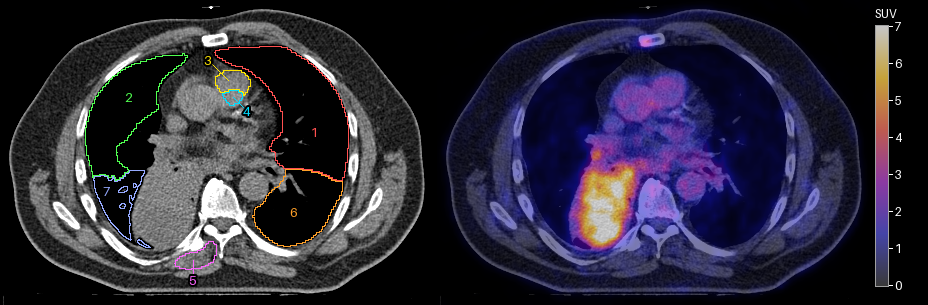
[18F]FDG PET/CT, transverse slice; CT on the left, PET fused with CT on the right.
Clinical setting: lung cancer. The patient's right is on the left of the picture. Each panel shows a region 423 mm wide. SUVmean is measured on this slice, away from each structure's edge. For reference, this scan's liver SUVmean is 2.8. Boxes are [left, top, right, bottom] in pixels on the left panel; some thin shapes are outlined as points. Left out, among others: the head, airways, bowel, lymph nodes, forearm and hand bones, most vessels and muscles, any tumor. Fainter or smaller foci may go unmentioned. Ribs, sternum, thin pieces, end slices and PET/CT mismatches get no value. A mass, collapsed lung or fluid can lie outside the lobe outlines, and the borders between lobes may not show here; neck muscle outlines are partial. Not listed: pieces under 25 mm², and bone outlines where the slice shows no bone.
The slice passes through the chest.
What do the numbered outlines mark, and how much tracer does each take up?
1: left upper lobe, SUVmean 0.6, well below the liver
2: right upper lobe, SUVmean 0.6, well below the liver
3: right ventricular outflow tract at its junction with the pulmonary artery, SUVmean 2.0, below the liver
4: pulmonary artery
5: right deep back muscles, SUVmean 0.7
6: left lower lobe, SUVmean 0.7, well below the liver
7: right lower lobe, SUVmean 0.7, well below the liver
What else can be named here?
Right middle lobe: [117, 130, 152, 169] and [137, 110, 159, 136]
Myocardium: [260, 112, 268, 123]
Left atrium: [197, 129, 236, 155]
Right atrium: [174, 86, 182, 102]
Aorta: [180, 84, 216, 120] and [239, 172, 268, 200]; SUVmean 2.2, below the liver
Left deep back muscles: [228, 238, 265, 263]; SUVmean 0.7
Left scapula: outline 378,189 382,192 379,204 353,226 345,229 350,222 359,218 367,210 373,194
Right scapula: [54, 202, 79, 228]
Sternum: [202, 33, 227, 46]
Vertebrae (parts of two levels): [202, 180, 241, 219] and [206, 224, 216, 231] and [205, 227, 239, 249] and [192, 238, 204, 249]; SUVmean 1.8
Right ribs: [106, 53, 139, 80] and [77, 107, 87, 135] and [75, 158, 85, 182] and [82, 193, 94, 219] and [180, 214, 205, 250] and outline 102,229 107,230 134,258 158,262 143,265 129,259 105,239
Left ribs: [305, 55, 333, 82] and [348, 112, 356, 135] and [349, 153, 358, 180] and [331, 196, 348, 229] and outline 243,214 245,224 263,241 279,249 298,252 282,255 260,248 242,227 240,219
Increased uptake in the chest, right of the midline covers [141, 165, 197, 246] (peak above SUV 7, the top of the scale).